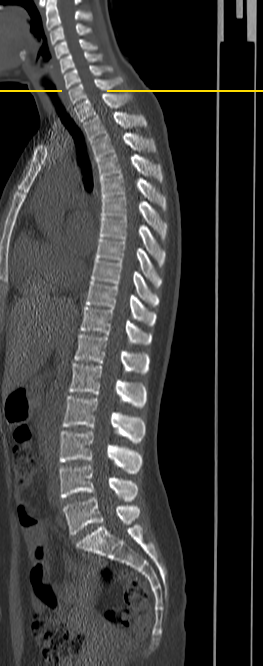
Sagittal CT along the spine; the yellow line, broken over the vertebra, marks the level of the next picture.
The line runs through the body of C7.
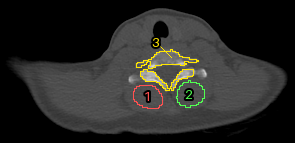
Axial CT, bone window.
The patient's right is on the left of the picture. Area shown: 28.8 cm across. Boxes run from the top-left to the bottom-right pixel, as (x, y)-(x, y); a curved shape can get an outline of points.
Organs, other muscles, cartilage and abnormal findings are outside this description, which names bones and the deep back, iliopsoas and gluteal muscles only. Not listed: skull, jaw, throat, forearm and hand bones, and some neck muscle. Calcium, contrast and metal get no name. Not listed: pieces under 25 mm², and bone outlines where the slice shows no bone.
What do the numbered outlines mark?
1: right deep back muscles (part)
2: left deep back muscles (part)
3: C7 vertebra
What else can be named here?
Part of T1: (194, 69)-(206, 76) and (128, 76)-(138, 82)